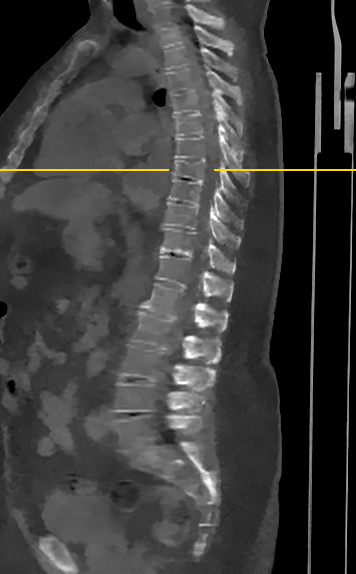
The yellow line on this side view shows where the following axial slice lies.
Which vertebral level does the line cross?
The slice is at T8.
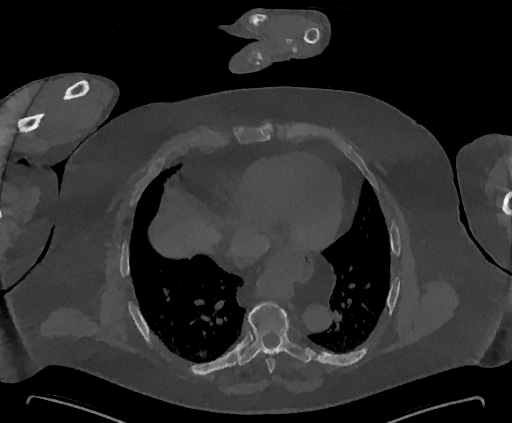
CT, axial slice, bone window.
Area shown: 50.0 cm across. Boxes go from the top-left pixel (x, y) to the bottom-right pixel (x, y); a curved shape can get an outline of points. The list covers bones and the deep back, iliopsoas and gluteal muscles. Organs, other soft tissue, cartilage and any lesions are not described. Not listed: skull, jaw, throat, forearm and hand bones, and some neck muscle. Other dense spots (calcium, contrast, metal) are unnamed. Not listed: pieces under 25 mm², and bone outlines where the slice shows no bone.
The part of T7 is at (267, 359) to (274, 377). T8 vertebra at (236, 301) to (309, 364). The left 5th rib is at (353, 156) to (377, 189). The left 6th rib is at (391, 222) to (400, 256). Left 7th rib: (388, 277) to (399, 316). The left 8th rib is at (304, 346) to (365, 366). The right 5th rib is at (129, 191) to (140, 206). Right 6th rib at (120, 242) to (128, 276). Right 7th rib at outline (129, 302) (137, 308) (148, 327) (148, 338) (151, 344) (146, 341) (135, 324) (129, 310). Right 8th rib: outline (247, 331) (252, 340) (231, 366) (204, 374) (192, 370) (194, 365) (206, 364) (225, 356) (245, 338). Sternum at (235, 127) to (270, 142). Left humerus: (504, 190) to (511, 214). Left deep back muscles: (277, 356) to (320, 380). Right deep back muscles: (224, 359) to (265, 381).